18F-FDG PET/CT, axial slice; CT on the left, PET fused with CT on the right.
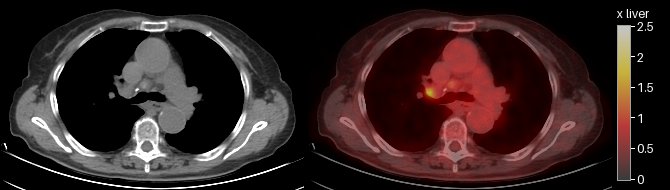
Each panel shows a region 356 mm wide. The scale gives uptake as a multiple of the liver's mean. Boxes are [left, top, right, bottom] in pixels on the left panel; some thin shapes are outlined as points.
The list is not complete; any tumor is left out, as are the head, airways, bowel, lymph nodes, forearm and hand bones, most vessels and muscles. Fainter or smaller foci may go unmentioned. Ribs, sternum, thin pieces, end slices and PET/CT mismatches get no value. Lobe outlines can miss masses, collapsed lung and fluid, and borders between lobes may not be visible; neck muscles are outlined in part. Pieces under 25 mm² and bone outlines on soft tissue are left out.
Thoracic level.
Left lower lobe [166, 121, 224, 154]: mean uptake 0.3 times the liver's. The right lower lobe is at [79, 106, 142, 151], mean uptake 0.3 times the liver's. The left upper lobe is at [168, 30, 242, 137], mean uptake 0.2 times the liver's. Right upper lobe [57, 29, 147, 141]: mean uptake 0.2 times the liver's. The aorta is at [136, 38, 169, 70] and [159, 106, 184, 133], mean uptake 0.8 times the liver's. Pulmonary artery, [164, 69, 191, 113], mean uptake 0.8 times the liver's. The left deep back muscles are at [151, 159, 176, 170]. Right deep back muscles at [118, 157, 143, 169]. The left scapula is at [224, 121, 266, 157]. Right scapula: [32, 117, 70, 151]. Sternum at [142, 21, 167, 31]. Vertebrae (parts of two levels), [125, 119, 167, 161] and [145, 163, 149, 171], mean uptake 0.7 times the liver's. Right ribs at [79, 29, 101, 46] and [54, 64, 63, 81] and [51, 94, 58, 115] and [66, 134, 95, 156]. The left ribs are at [208, 33, 230, 55] and [241, 73, 248, 96] and [233, 114, 244, 136] and [196, 148, 221, 160].
A focus of increased uptake lies in the chest, right of the midline, next to the right upper lobe, at [117, 89, 124, 96]; peak uptake 1.7 times the liver's mean.